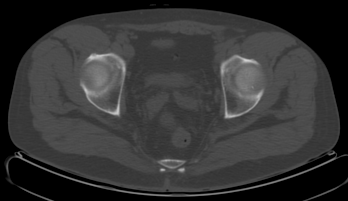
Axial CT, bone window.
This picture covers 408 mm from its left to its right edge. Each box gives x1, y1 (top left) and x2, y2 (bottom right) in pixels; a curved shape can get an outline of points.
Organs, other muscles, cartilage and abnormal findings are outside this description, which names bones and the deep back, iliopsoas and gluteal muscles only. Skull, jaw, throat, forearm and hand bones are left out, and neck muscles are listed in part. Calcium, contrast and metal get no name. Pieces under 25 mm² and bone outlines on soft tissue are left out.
The slice passes through the pelvis.
Left ilium and acetabulum: x1=221 y1=55 x2=263 y2=118. Right ilium and acetabulum at x1=81 y1=53 x2=125 y2=115. Sacrum: x1=158 y1=159 x2=184 y2=171. Left femur at x1=235 y1=67 x2=261 y2=91. Right femur at x1=85 y1=66 x2=106 y2=85. Left gluteus maximus at x1=197 y1=112 x2=312 y2=171. The right gluteus maximus is at outline 36,107 51,116 87,124 120,139 148,167 139,170 106,157 53,146 35,126. The left gluteus medius is at x1=274 y1=64 x2=312 y2=120. Right gluteus medius at x1=29 y1=56 x2=63 y2=111. Left gluteus minimus: outline 284,59 289,59 292,63 288,76 272,106 261,112 259,107. The right gluteus minimus is at x1=58 y1=56 x2=86 y2=104. The left iliopsoas is at x1=231 y1=34 x2=283 y2=56. Right iliopsoas: x1=68 y1=26 x2=119 y2=52.